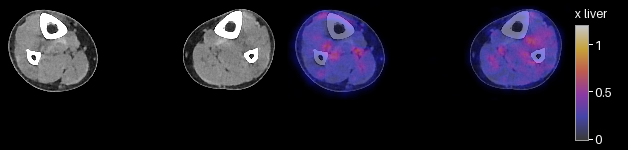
[18F]FDG PET/CT, transverse slice; CT on the left, PET fused with CT on the right.
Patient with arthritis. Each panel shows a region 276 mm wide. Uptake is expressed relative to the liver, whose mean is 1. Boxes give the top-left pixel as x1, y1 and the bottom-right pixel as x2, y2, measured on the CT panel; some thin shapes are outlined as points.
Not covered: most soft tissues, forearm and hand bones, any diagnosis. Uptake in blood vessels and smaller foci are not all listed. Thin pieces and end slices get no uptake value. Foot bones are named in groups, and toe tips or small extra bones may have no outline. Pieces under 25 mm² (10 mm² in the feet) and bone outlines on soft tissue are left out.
The slice passes through the lower legs.
Anatomy and uptake:
Left fibula: x1=245 y1=47 x2=258 y2=62
Right fibula: x1=27 y1=49 x2=40 y2=65
Left tibia: x1=214 y1=10 x2=243 y2=39; mean uptake 0.1 times the liver's
Right tibia: x1=39 y1=12 x2=66 y2=39; mean uptake 0.1 times the liver's